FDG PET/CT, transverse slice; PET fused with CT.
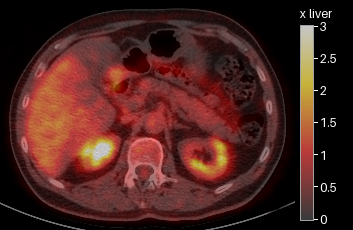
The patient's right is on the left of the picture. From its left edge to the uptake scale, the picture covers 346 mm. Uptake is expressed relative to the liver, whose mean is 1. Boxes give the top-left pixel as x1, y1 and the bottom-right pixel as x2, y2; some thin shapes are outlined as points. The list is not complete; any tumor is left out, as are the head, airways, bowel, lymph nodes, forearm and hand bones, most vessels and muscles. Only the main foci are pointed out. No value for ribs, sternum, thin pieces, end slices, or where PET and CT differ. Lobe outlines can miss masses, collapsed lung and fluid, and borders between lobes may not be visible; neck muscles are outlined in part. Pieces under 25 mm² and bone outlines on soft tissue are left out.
Abdominal level.
Left adrenal: x1=173 y1=121 x2=188 y2=129. The gallbladder is at x1=86 y1=63 x2=101 y2=86. The left kidney is at x1=178 y1=137 x2=227 y2=179, about 1.4 x liver. Right kidney x1=82 y1=135 x2=121 y2=170: about 2.7 x liver. The liver is at x1=27 y1=36 x2=121 y2=176 and x1=134 y1=40 x2=142 y2=43, mean uptake on this slice 1.1 times the whole liver's mean. Pancreas outline 145,77 156,78 175,89 185,91 188,96 213,110 236,135 232,139 221,138 202,129 195,121 189,120 182,108 173,107 168,96 159,90 151,90 145,95 139,94 139,82: about 0.7 x liver. Stomach with its contents x1=116 y1=28 x2=205 y2=75: about 0.2 x liver. The aorta is at x1=143 y1=112 x2=164 y2=133, about 1.0 x liver. The IVC is at x1=120 y1=113 x2=136 y2=122. The portal or splenic vein is at x1=119 y1=95 x2=142 y2=108 and x1=174 y1=108 x2=188 y2=120. The left paraspinal muscles are at x1=149 y1=184 x2=208 y2=209, about 0.4 x liver. The right paraspinal muscles are at x1=74 y1=183 x2=137 y2=209, about 0.4 x liver. The left psoas muscle is at x1=168 y1=158 x2=173 y2=170. Right psoas muscle: x1=117 y1=159 x2=123 y2=169. The vertebra is at x1=124 y1=137 x2=176 y2=186, about 1.0 x liver. The right ribs are at x1=35 y1=69 x2=41 y2=76 and x1=23 y1=94 x2=27 y2=107 and x1=22 y1=137 x2=26 y2=152 and x1=49 y1=178 x2=63 y2=187. Left ribs at x1=257 y1=67 x2=265 y2=80 and x1=266 y1=101 x2=271 y2=113 and x1=260 y1=147 x2=268 y2=161 and x1=215 y1=183 x2=231 y2=193.
On PET there is increased uptake at x1=193 y1=161 x2=205 y2=169, x1=218 y1=145 x2=223 y2=149 and x1=219 y1=155 x2=224 y2=163, in or next to the left kidney (highest among them: up to 2.4 x liver). On PET there is increased uptake at x1=82 y1=140 x2=112 y2=164, in or next to the right kidney (peak above the display maximum of 3 x liver).